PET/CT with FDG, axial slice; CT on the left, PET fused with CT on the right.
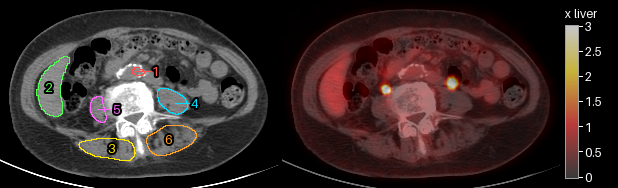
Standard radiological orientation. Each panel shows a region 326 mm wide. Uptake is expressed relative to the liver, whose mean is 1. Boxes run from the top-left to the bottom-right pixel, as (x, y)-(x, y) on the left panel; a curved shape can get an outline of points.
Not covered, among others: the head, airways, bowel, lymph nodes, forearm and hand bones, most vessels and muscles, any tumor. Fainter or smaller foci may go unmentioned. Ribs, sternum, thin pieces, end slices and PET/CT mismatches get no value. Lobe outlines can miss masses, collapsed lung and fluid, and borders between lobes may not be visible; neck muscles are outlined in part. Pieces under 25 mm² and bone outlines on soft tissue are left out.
Abdomen.
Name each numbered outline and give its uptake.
1: aorta
2: liver, here 0.9 times the whole liver's mean
3: right deep back muscles, mean uptake 0.3 times the liver's
4: left psoas, mean uptake 0.3 times the liver's
5: right psoas, mean uptake 0.3 times the liver's
6: left deep back muscles, mean uptake 0.3 times the liver's
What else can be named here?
Vertebrae (parts of two levels): (111, 82)-(175, 137) and (138, 124)-(148, 133) and (124, 127)-(133, 136) and (137, 141)-(141, 150); mean uptake 0.5 times the liver's
There is also increased uptake at (165, 77)-(174, 88) (peak above 3 times the liver's mean, the top of the scale), outside the named organs. Uptake is also increased at (100, 85)-(107, 93) (peak above 3 times the liver's mean, the top of the scale).